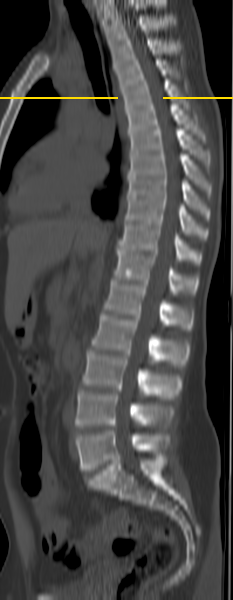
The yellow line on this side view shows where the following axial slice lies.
The line runs through the body of T5.
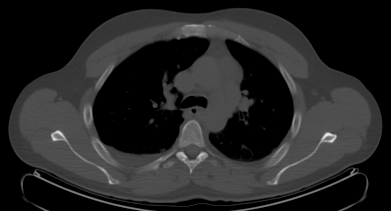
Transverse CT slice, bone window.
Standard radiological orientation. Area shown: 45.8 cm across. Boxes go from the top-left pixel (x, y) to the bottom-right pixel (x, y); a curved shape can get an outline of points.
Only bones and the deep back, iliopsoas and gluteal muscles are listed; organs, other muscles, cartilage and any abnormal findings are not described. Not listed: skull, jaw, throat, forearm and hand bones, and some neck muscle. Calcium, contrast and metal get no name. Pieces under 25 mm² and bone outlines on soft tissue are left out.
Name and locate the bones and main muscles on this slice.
The T5 vertebra is at (179, 120) to (203, 147) and (176, 154) to (207, 172). Part of T6 at (164, 162) to (172, 167) and (178, 152) to (186, 157) and (197, 152) to (205, 158). The left 2nd rib is at (237, 37) to (247, 45). The left 3rd rib is at (279, 65) to (295, 92). Left 4th rib: (292, 112) to (300, 136). The left 5th rib is at (266, 144) to (287, 166). The right 3rd rib is at (95, 64) to (113, 89). Right 4th rib: (84, 105) to (91, 126). Right 5th rib at outline (95, 139) (106, 150) (110, 158) (116, 163) (115, 165) (106, 161) (97, 152) (92, 143). Right 6th rib at (146, 152) to (173, 168). Sternum at (180, 24) to (208, 36). Left scapula at outline (325, 132) (335, 134) (335, 139) (332, 142) (321, 143) (310, 156) (288, 167) (276, 183) (269, 184) (267, 182) (284, 167) (310, 154). Right scapula: outline (56, 130) (63, 133) (71, 147) (80, 156) (103, 168) (118, 182) (110, 183) (98, 167) (79, 157) (65, 141) (53, 140) (51, 134). Left deep back muscles at (196, 162) to (226, 181). Right deep back muscles at (157, 162) to (187, 183).